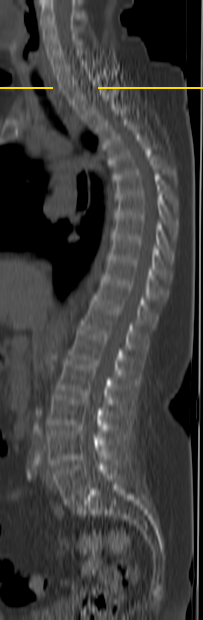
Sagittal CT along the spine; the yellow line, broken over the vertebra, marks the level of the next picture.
The line runs through the body of C7.
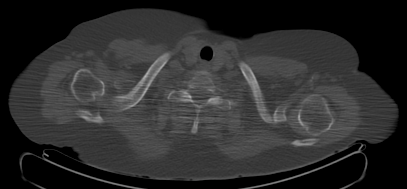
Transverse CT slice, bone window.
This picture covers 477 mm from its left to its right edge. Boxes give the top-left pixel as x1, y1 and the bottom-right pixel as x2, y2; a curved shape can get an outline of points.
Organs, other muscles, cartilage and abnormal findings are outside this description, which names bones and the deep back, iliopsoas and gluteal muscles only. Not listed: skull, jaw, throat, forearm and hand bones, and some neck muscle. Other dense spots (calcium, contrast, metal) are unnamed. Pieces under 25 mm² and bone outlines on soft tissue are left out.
Labeled structures:
Part of C6: x1=195 y1=71 x2=208 y2=75
C7 vertebra: x1=183 y1=77 x2=223 y2=92
Part of T1: outline 181,90 187,92 197,103 219,97 228,100 230,104 224,109 217,101 212,101 198,108 189,100 175,101 168,98 172,91 and x1=191 y1=121 x2=197 y2=132
Left clavicle: outline 241,64 245,64 252,72 266,108 276,124 268,123 261,117
Right clavicle: outline 164,54 168,54 167,59 135,104 116,110 105,103 107,98 129,92
Left humerus: x1=297 y1=96 x2=333 y2=136
Right humerus: x1=71 y1=69 x2=103 y2=103
Left scapula: x1=273 y1=106 x2=286 y2=122 and x1=294 y1=136 x2=317 y2=145
Right scapula: x1=77 y1=108 x2=101 y2=121
Left deep back muscles: x1=202 y1=109 x2=222 y2=133
Right deep back muscles: x1=170 y1=104 x2=189 y2=128